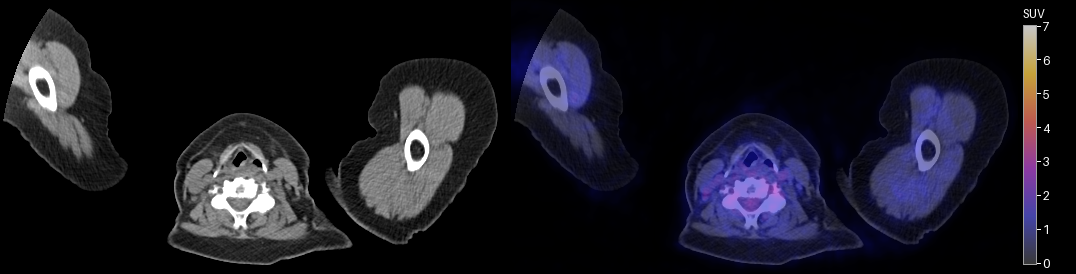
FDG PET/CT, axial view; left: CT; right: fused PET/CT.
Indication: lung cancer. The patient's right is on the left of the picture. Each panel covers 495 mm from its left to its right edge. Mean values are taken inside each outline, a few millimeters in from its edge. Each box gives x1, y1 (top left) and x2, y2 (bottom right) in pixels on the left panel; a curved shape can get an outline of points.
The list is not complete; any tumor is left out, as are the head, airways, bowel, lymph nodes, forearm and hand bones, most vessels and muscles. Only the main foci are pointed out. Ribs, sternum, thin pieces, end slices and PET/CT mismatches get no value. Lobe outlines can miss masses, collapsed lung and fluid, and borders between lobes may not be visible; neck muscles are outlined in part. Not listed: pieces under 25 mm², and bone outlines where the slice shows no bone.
The slice passes through the middle of the neck.
Anatomy and uptake:
- Left paraspinal muscles (part): x1=251 y1=216 x2=267 y2=229
- Left humerus: x1=405 y1=129 x2=429 y2=170; mean SUV 0.7
- Right humerus: x1=28 y1=65 x2=55 y2=110; mean SUV 0.7
- Cervical vertebrae (parts of two levels): outline 235,179 253,180 256,190 253,196 226,196 225,201 232,210 247,210 254,200 259,203 273,199 273,205 263,212 255,209 247,214 247,227 240,224 234,227 235,217 231,211 227,207 212,205 212,199 224,192 224,182 and x1=261 y1=183 x2=268 y2=190 and x1=209 y1=185 x2=217 y2=193 and x1=257 y1=191 x2=271 y2=202; mean SUV 1.6